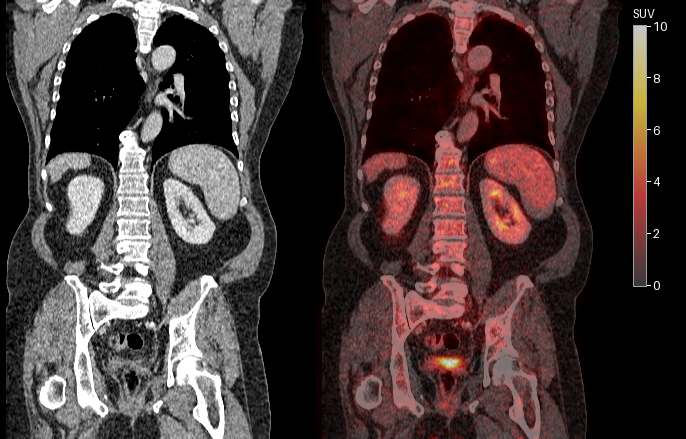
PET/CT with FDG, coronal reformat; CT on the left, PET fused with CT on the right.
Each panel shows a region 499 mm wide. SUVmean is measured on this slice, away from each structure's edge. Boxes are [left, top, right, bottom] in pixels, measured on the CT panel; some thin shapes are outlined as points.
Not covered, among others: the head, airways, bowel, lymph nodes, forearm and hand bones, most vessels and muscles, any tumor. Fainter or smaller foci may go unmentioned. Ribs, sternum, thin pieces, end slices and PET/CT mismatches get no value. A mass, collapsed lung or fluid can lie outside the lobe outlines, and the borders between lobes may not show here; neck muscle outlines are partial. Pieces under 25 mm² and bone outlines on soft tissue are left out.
The plane lies in the back part of the trunk.
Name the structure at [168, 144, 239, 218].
Spleen, mean SUV 2.8.
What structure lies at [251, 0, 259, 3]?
Left humerus.
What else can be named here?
Left psoas muscle: [150, 203, 172, 292]; mean SUV 1.0
Lower lobe of the left lung: [152, 81, 237, 162] and outline 169,69 172,69 176,72 173,72 170,75 171,82 168,84 167,87 163,87 162,89 160,89 159,86 163,82 164,77 169,72; mean SUV 0.6
Right iliac bone and ischium: outline 65,276 76,276 82,286 85,287 88,314 93,328 93,333 86,343 86,350 90,362 95,397 107,409 104,415 97,414 91,406 84,406 83,408 77,400 77,381 74,372 77,348 77,300; mean SUV 1.7
Liver: [49, 152, 90, 181]; mean SUV 2.2
Right ribs: [112, 0, 131, 7] and [133, 13, 136, 18] and [87, 15, 97, 22] and [73, 28, 79, 33] and [63, 43, 69, 52] and [58, 62, 64, 68] and [54, 77, 60, 85] and [52, 92, 58, 100] and [51, 109, 54, 119] and [45, 135, 48, 145] and [41, 169, 45, 177] and [46, 203, 50, 209]
Lower lobe of the right lung: [47, 69, 142, 168]; mean SUV 0.6
Pulmonary artery: [174, 75, 184, 93]
Upper lobe of the left lung: [154, 17, 229, 97]; mean SUV 0.5
Right kidney: [66, 174, 103, 234]; mean SUV 2.9
Right psoas muscle: [94, 201, 115, 258]; mean SUV 1.1
Right humerus: [37, 0, 47, 3]
Left kidney: [163, 178, 213, 243]; mean SUV 3.2
Right gluteus medius: [34, 280, 73, 376]; mean SUV 0.7
Left iliac bone and acetabulum: outline 202,276 211,276 215,286 212,286 201,300 193,323 193,339 196,348 201,353 201,357 183,361 177,370 177,374 182,381 181,384 176,384 175,382 167,385 169,321 172,317 182,315 195,303 200,294 200,278; mean SUV 1.6
Right femur: [40, 375, 64, 408]; mean SUV 0.7
Left ischiopubic ramus and ischium: [153, 400, 161, 412]
Left ribs: outline 163,4 170,4 174,8 185,9 186,11 193,13 196,17 196,20 194,18 190,18 189,16 185,16 182,12 173,10 172,8 163,8 161,10 161,6 and [209, 26, 217, 33] and [219, 43, 226, 52] and [226, 62, 231, 70] and [229, 81, 234, 89] and [230, 98, 236, 106] and [232, 113, 236, 121] and [232, 133, 237, 143] and [238, 161, 242, 170] and [240, 197, 246, 205]
Left iliopsoas muscle: [171, 287, 196, 314]; mean SUV 0.9
Sacrum: [88, 291, 147, 329]; mean SUV 2.2
Right scapula: [41, 0, 61, 12] and [68, 0, 78, 7]; mean SUV 1.1
Upper lobe of the right lung: [60, 13, 135, 89]; mean SUV 0.4
Left gluteus minimus: [194, 313, 217, 369]; mean SUV 0.9
Vertebrae (parts of 14 levels): [150, 0, 156, 3] and [136, 2, 159, 18] and [138, 17, 156, 35] and [139, 34, 152, 48] and [141, 49, 147, 52] and [120, 131, 130, 134] and [119, 135, 144, 153] and [120, 154, 143, 172] and [117, 174, 147, 192] and [117, 197, 149, 215] and [117, 219, 149, 237] and [116, 242, 149, 260] and [101, 263, 121, 273] and [135, 263, 147, 275] and [99, 278, 119, 292] and [118, 283, 151, 301]; mean SUV 3.0
Aorta: [152, 45, 175, 70] and [141, 111, 162, 140]; mean SUV 1.6
Left gluteus medius: [206, 289, 235, 367]; mean SUV 0.8
Right gluteus maximus: [25, 334, 34, 361]; mean SUV 0.7
Left femur: [177, 356, 223, 438]; mean SUV 0.9
Increased uptake in or close to the left kidney lies at [173, 189, 185, 203], [179, 214, 193, 230] and [196, 203, 204, 220]; brightest of these: SUV up to 6.7 here. On PET there is increased uptake at [82, 184, 86, 187] and [82, 191, 92, 198], in or next to the right kidney (highest among them: SUV up to 5.1 here).
Further areas of uptake in the abdomen or pelvis: [118, 356, 145, 369]; peak above the display maximum of SUV 10.